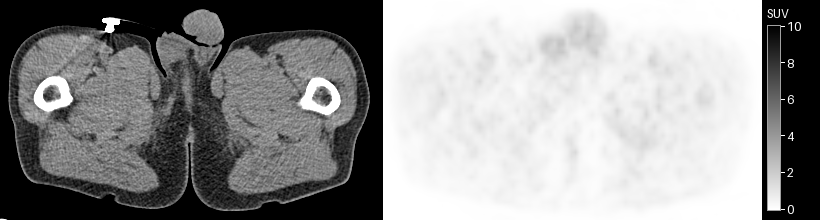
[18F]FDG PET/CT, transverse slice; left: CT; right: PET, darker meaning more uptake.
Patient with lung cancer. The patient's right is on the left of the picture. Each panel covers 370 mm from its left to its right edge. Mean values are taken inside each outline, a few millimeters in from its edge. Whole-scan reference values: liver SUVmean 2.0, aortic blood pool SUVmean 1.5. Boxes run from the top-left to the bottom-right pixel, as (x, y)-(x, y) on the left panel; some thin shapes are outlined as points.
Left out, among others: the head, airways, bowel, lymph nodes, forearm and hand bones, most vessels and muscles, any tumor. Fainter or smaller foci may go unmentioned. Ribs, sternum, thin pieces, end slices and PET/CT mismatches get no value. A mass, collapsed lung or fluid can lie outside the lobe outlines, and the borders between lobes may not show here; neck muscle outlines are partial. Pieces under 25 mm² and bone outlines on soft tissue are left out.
Level of the upper thighs, below the pelvic bones.
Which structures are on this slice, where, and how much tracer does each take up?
Structures:
Left gluteus maximus: (233, 134)-(329, 190); SUVmean about 0.6
Right gluteus maximus: (42, 127)-(153, 188); SUVmean about 0.5
Left femur: (298, 77)-(340, 114); SUVmean about 0.9
Right femur: (34, 76)-(72, 111); SUVmean about 0.8